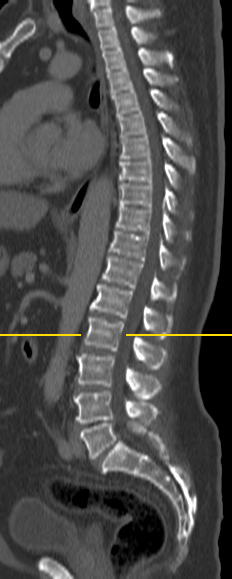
The yellow line on this side view shows where the following axial slice lies.
Level: L2.
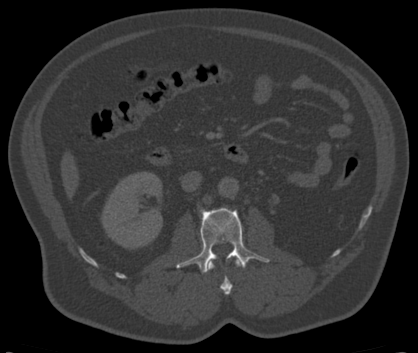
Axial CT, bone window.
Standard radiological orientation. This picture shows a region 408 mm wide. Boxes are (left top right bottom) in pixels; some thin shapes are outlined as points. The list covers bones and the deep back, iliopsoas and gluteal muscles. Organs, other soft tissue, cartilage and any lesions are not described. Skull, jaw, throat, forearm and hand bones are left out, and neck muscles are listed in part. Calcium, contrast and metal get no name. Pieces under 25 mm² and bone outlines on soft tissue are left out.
Anatomy:
Part of L1: (220 277 231 293)
L2 vertebra: outline 219,208 236,211 241,222 242,246 268,261 249,258 243,266 238,256 226,258 234,249 230,241 217,241 210,248 216,258 208,260 205,272 196,262 177,267 202,252 200,228 203,213
Left 11th rib: (359 205 371 227)
Left 12th rib: (332 248 341 255)
Right 11th rib: (78 247 96 266)
Right 12th rib: (115 273 125 278)
Left deep back muscles: (234 260 308 313)
Right deep back muscles: (139 270 218 321)
Left psoas: (245 208 271 249)
Right psoas: (172 216 196 256)